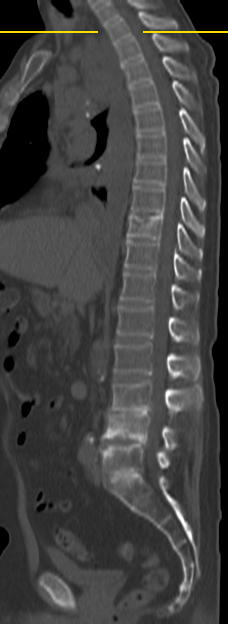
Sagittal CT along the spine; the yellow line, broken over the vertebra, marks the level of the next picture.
The slice is at T2.
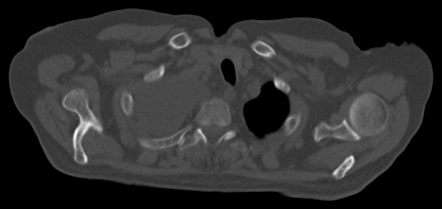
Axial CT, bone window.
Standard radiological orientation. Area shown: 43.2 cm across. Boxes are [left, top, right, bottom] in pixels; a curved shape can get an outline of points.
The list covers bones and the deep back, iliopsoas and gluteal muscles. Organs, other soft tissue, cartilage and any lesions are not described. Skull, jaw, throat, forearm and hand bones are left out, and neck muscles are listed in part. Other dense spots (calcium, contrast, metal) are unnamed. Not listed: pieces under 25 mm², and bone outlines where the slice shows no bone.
T2 vertebra: [196, 99, 230, 125]. Part of T3: [179, 129, 206, 149] and [231, 142, 244, 149] and [219, 132, 233, 140]. The left 1st rib is at [275, 79, 289, 92]. The left 2nd rib is at [284, 114, 300, 133]. Right 1st rib: [144, 67, 163, 81]. Right 2nd rib at [121, 93, 132, 115]. Right 3rd rib at outline 189,126 190,128 172,146 153,149 144,146 139,141 163,139. Left clavicle at [251, 41, 275, 58]. Right clavicle at [168, 32, 191, 49]. The left humerus is at [347, 93, 387, 136]. The left scapula is at [314, 117, 362, 140] and [332, 155, 354, 178]. Right scapula: [62, 88, 102, 163]. Left deep back muscles: [216, 145, 243, 167]. The right deep back muscles are at [178, 144, 206, 166].